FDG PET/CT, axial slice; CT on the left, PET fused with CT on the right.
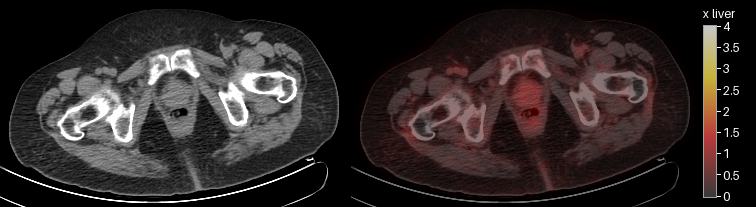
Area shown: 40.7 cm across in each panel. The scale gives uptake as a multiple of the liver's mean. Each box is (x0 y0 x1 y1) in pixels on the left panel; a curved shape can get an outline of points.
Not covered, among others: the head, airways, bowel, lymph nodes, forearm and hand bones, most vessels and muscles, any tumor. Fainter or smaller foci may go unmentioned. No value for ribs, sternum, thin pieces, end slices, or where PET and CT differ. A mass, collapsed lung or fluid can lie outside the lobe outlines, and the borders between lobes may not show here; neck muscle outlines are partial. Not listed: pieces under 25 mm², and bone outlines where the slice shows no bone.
Pelvis.
| Structure | Location | Uptake |
|---|---|---|
| right femoral artery | (96 68 106 74) | - |
| right femoral vein | (107 68 115 75) | - |
| left gluteus maximus | (220 108 300 163) | mean uptake 0.2 times the liver's |
| right gluteus maximus | (65 144 166 177) | mean uptake 0.2 times the liver's |
| left iliopsoas | (239 49 263 67) | mean uptake 0.3 times the liver's |
| right iliopsoas | (78 75 99 93) | mean uptake 0.3 times the liver's |
| left ischium | (219 89 247 126) | mean uptake 0.3 times the liver's |
| left pubic bone | (171 50 198 77) | - |
| right acetabulum and ischium | (108 104 133 142) | mean uptake 0.4 times the liver's |
| right pubic bone | (148 55 168 84) | - |
| left femur | (242 72 296 102) | mean uptake 0.2 times the liver's |
| right femur | (58 90 119 140) | mean uptake 0.2 times the liver's |